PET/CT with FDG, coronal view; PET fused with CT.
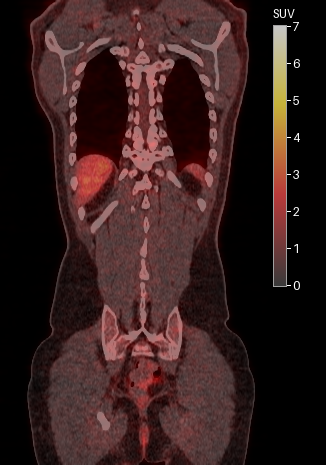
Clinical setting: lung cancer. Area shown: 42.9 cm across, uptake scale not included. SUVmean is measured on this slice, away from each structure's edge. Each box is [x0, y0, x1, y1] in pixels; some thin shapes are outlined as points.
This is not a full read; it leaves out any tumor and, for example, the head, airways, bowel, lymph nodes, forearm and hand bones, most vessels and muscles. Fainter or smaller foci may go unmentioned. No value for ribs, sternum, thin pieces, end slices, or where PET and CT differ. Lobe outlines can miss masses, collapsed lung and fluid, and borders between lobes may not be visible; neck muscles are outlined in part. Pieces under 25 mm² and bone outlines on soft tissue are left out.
The plane lies in the back part of the trunk.
| Structure | Location | Uptake |
|---|---|---|
| liver | [76, 156, 111, 203] | SUVmean 2.6 |
| left lower lobe | [163, 60, 208, 166] | SUVmean 0.5 |
| right lower lobe | [75, 67, 127, 162] | SUVmean 0.5 |
| right upper lobe | [85, 51, 117, 76] | SUVmean 0.4 |
| spleen | [188, 163, 202, 175] | - |
| left deep back muscles | [147, 176, 194, 331] and [142, 15, 163, 59] | SUVmean 0.7 |
| right deep back muscles | [97, 182, 142, 331] and [114, 19, 136, 55] | SUVmean 0.6 |
| left gluteus maximus | [163, 328, 231, 464] | SUVmean 0.6 |
| right gluteus maximus | [51, 330, 124, 464] | SUVmean 0.5 |
| left ilium | [165, 306, 180, 357] | SUVmean 1.2 |
| right ilium | [102, 304, 117, 357] | SUVmean 1.2 |
| right ischium | [97, 412, 109, 428] | - |
| sacrum | outline 141,317 142,319 144,317 143,327 148,334 155,334 156,336 162,334 169,343 171,359 161,357 159,355 161,350 159,345 152,340 148,340 148,337 141,329 138,335 125,345 120,357 112,359 113,341 121,334 127,336 132,330 138,330 141,327 and [132, 343, 152, 355] | SUVmean 1.3 |
| left scapula | outline 225,21 228,22 229,29 216,49 216,68 218,73 216,89 214,54 210,50 195,46 192,41 210,45 217,38 220,26 | SUVmean 0.9 |
| right scapula | outline 46,32 52,32 56,44 63,51 76,49 81,43 80,48 67,53 62,60 66,86 64,93 62,64 59,54 56,51 49,50 45,40 | SUVmean 0.8 |
| vertebrae (parts of 17 levels) | [134, 9, 138, 14] and [136, 22, 139, 29] and [139, 39, 142, 48] and [158, 45, 163, 51] and [121, 47, 128, 55] and [134, 52, 149, 63] and [127, 60, 163, 78] and [132, 75, 140, 87] and [147, 77, 156, 89] and [148, 92, 154, 106] and [134, 94, 138, 104] and [150, 111, 154, 123] and [134, 112, 138, 123] and [132, 127, 142, 149] and [148, 127, 159, 151] and [128, 150, 164, 170] and [129, 169, 136, 177] and [155, 169, 163, 175] and [136, 174, 150, 190] and [132, 186, 136, 194] and [154, 186, 157, 190] and [141, 195, 149, 207] and [131, 206, 133, 211] and [144, 217, 147, 231] and [140, 238, 146, 256] and [139, 259, 147, 278] and [140, 283, 145, 295] and [140, 298, 144, 312] | SUVmean 1.3 |
| right ribs | [87, 39, 107, 51] and [110, 47, 120, 53] and [119, 60, 125, 68] and [75, 64, 84, 74] and [125, 77, 130, 85] and [73, 81, 78, 91] and [128, 94, 132, 104] and [70, 97, 75, 108] and [128, 112, 132, 121] and [70, 114, 75, 125] and [126, 127, 130, 138] and [70, 133, 75, 145] and [122, 144, 129, 156] and [69, 154, 74, 164] and [119, 169, 127, 179] and [71, 176, 75, 188] and outline 113,201 116,201 115,205 99,226 93,231 90,230 92,223 100,218 107,206 and [78, 206, 83, 218] | - |
| left ribs | outline 168,45 177,45 185,51 196,54 202,66 184,53 169,50 and [163, 60, 172, 68] and [200, 75, 209, 85] and [159, 75, 164, 83] and [206, 92, 213, 102] and [156, 94, 161, 102] and [156, 109, 161, 119] and [209, 111, 214, 121] and [210, 129, 215, 141] and [159, 129, 165, 138] and [162, 146, 172, 155] and [209, 150, 215, 162] and [167, 171, 178, 185] and [205, 172, 211, 185] and [198, 199, 204, 211] | - |